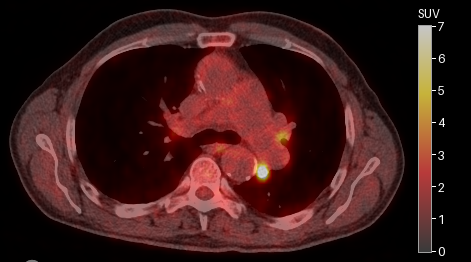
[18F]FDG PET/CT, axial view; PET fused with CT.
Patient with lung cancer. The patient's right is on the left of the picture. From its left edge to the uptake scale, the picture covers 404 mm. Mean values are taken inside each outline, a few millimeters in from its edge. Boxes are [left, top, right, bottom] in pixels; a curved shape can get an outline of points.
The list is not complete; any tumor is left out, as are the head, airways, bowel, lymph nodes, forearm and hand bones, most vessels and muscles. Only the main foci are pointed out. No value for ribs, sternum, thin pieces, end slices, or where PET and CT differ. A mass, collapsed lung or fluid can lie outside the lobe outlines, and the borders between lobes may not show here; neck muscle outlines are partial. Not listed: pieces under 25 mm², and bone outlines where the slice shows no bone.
Chest.
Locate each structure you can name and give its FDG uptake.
Structures:
- Left lower lobe: [235, 171, 314, 216]; SUVmean about 0.9
- Right lower lobe: outline 183,171 174,188 155,199 147,200 146,202 122,202 122,200 138,197 139,195 162,194 169,188 179,172
- Left upper lobe: [243, 44, 345, 197]; SUVmean about 0.5
- Right upper lobe: [75, 46, 211, 200]; SUVmean about 0.5
- Aorta: [196, 55, 234, 97] and [221, 144, 257, 182]; SUVmean about 1.9
- Pulmonary artery: [201, 80, 282, 163]; SUVmean about 1.9
- Left deep back muscles: [209, 212, 249, 236]; SUVmean about 1.3
- Right deep back muscles: [158, 209, 197, 231]; SUVmean about 1.0
- Left scapula: outline 373,157 379,160 377,166 357,181 345,209 328,223 327,220 347,200 352,183
- Right scapula: outline 39,134 47,136 50,140 57,159 58,180 79,211 70,203 57,184 54,159 37,143 36,137
- Sternum: [197, 32, 234, 47]
- Vertebrae (parts of two levels): outline 203,157 217,164 220,171 217,190 237,204 240,209 237,217 222,207 204,211 189,203 171,213 166,210 170,200 190,190 190,167 193,161 and [199, 214, 206, 228]; SUVmean about 2.3
- Right ribs: [96, 38, 148, 65] and [67, 121, 75, 162] and [179, 179, 186, 190] and [81, 184, 100, 205] and outline 169,196 170,196 170,198 163,205 161,206 158,206 156,202 155,203 152,203 148,208 148,213 144,213 143,214 136,214 135,216 121,216 120,214 116,213 116,211 118,210 119,206 123,206 124,204 146,204 147,203 154,203 155,201 160,201 166,197 168,197
- Left ribs: [283, 40, 323, 66] and [346, 107, 354, 145] and [329, 171, 345, 197] and [222, 181, 232, 196] and [235, 201, 245, 210] and [267, 211, 311, 228]
There is a focus of increased uptake in the chest, left of the midline, next to the aorta and the left lower lobe (peak over SUV 7, where the scale ends), at [256, 163, 269, 181]. A focus of increased uptake lies in the chest, left of the midline, next to the left upper lobe and the pulmonary artery, at [279, 132, 287, 142]; peak SUV 4.5 in this picture.